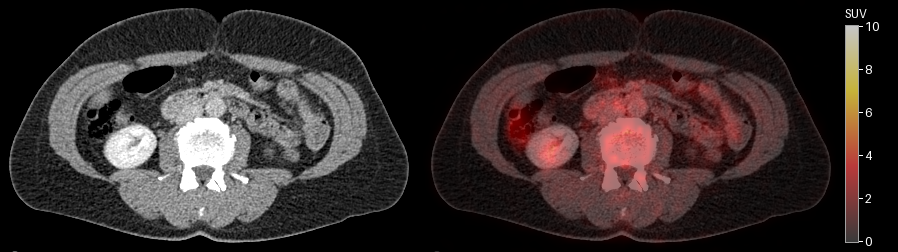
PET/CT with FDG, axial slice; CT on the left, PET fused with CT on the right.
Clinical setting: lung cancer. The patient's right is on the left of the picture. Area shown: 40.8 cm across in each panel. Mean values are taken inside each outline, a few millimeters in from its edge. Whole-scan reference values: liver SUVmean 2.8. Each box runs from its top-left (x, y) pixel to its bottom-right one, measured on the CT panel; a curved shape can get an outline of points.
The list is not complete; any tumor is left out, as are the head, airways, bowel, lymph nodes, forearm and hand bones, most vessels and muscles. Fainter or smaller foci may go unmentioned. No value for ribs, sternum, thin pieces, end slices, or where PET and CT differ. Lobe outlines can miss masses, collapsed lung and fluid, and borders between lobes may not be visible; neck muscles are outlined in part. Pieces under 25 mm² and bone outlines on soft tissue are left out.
Abdominal level.
Right kidney, (104, 125) to (155, 168), SUVmean about 2.2, below the liver. Liver: (93, 92) to (106, 104). The aorta is at (206, 98) to (226, 116), SUVmean about 2.1, below the liver. Inferior vena cava, (176, 105) to (201, 122), SUVmean about 2.1, below the liver. Left deep back muscles, (210, 180) to (272, 224), SUVmean about 0.9. The right deep back muscles are at (124, 180) to (197, 224), SUVmean about 0.8. Left psoas, (233, 128) to (248, 168), SUVmean about 1.2. Right psoas (158, 132) to (174, 168): SUVmean about 1.2. The vertebrae (parts of two levels) are at (176, 118) to (234, 190) and (232, 174) to (248, 182) and (186, 180) to (197, 188) and (207, 180) to (218, 190), SUVmean about 3.2.